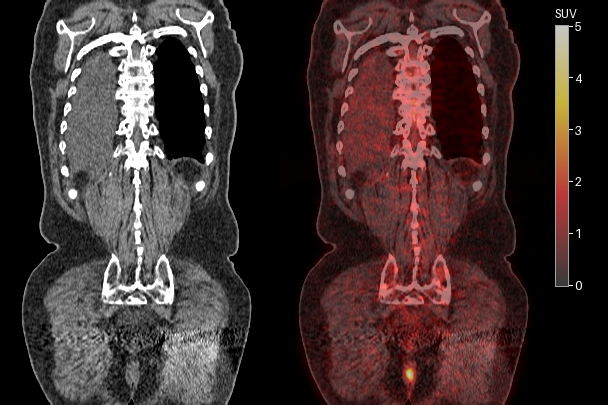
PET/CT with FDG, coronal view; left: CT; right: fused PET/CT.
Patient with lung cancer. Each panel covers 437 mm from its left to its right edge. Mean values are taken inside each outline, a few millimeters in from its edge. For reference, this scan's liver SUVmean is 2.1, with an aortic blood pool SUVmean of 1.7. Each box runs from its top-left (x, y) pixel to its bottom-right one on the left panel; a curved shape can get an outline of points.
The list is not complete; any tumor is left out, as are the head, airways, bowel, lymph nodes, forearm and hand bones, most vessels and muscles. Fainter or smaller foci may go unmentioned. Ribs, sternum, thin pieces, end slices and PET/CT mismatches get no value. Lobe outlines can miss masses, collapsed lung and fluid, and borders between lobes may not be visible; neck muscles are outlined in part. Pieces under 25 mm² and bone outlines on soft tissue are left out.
The plane lies in the back part of the trunk.
Left lower lobe (153, 37) to (205, 160): SUVmean 0.5, well below the liver. Left deep back muscles (141, 165) to (185, 280) and (138, 9) to (157, 29): SUVmean 0.7. The right deep back muscles are at (88, 171) to (135, 282) and (110, 11) to (130, 31), SUVmean 0.6. Left gluteus maximus (161, 259) to (227, 404): SUVmean 0.7. Right gluteus maximus, (46, 259) to (107, 398), SUVmean 0.6. The left ilium is at (156, 255) to (173, 303), SUVmean 1.4. Right ilium (101, 255) to (119, 295): SUVmean 1.2. Sacrum (105, 274) to (167, 303): SUVmean 1.0. Left scapula, outline (177, 9) (179, 16) (184, 21) (191, 22) (201, 21) (208, 11) (212, 13) (212, 20) (208, 21) (199, 30) (201, 44) (205, 52) (204, 55) (195, 26) (180, 20) (175, 14), SUVmean 0.6. The right scapula is at outline (92, 17) (94, 19) (92, 27) (85, 33) (78, 33) (74, 37) (68, 65) (65, 68) (71, 41) (65, 33) (57, 31) (57, 22) (62, 21) (71, 32) (83, 32) (90, 27), SUVmean 0.5. Vertebrae (parts of 16 levels), (132, 13) to (135, 21) and (129, 24) to (141, 35) and (115, 32) to (152, 46) and (126, 47) to (146, 65) and (123, 66) to (147, 80) and (123, 81) to (149, 95) and (125, 96) to (149, 110) and (125, 111) to (148, 125) and (126, 126) to (132, 136) and (140, 126) to (148, 138) and (122, 141) to (153, 168) and (124, 163) to (127, 170) and (144, 163) to (148, 171) and (132, 171) to (139, 186) and (134, 189) to (139, 209) and (134, 210) to (139, 226) and (135, 231) to (139, 243) and (137, 247) to (141, 254) and (138, 259) to (141, 269), SUVmean 1.3. Right ribs: outline (107, 34) (121, 34) (122, 38) (117, 42) (109, 40) (99, 46) (92, 46) (77, 59) (79, 52) (84, 47) (93, 43) (98, 37) (106, 36) and (109, 47) to (118, 55) and (118, 60) to (123, 70) and (71, 69) to (79, 81) and (68, 88) to (74, 96) and (64, 103) to (69, 115) and (60, 122) to (65, 134) and (117, 124) to (124, 134) and (59, 142) to (64, 155) and (115, 144) to (121, 155) and (61, 167) to (67, 177) and (68, 191) to (74, 198). The left ribs are at (153, 26) to (186, 36) and (146, 45) to (154, 55) and (189, 47) to (196, 57) and (147, 60) to (152, 70) and (197, 66) to (202, 76) and (148, 77) to (152, 83) and (201, 84) to (205, 95) and (150, 92) to (152, 96) and (204, 105) to (208, 115) and (149, 105) to (152, 115) and (149, 124) to (157, 134) and (206, 127) to (210, 138) and (154, 148) to (161, 156) and (206, 154) to (212, 164) and (197, 182) to (204, 190).